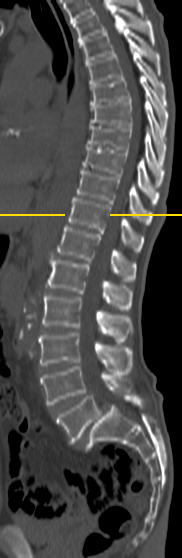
Sagittal CT along the spine; the yellow line, broken over the vertebra, marks the level of the next picture.
The line runs through the body of T11.
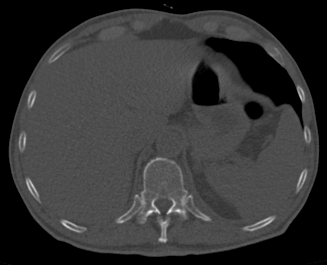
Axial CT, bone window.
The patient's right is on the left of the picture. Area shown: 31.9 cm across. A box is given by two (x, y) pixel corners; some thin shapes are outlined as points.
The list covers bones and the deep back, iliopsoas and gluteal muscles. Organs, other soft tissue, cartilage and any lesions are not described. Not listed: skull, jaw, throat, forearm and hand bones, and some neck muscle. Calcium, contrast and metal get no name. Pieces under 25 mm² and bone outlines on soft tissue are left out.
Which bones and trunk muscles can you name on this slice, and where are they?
Labeled structures:
- Part of T10: (157, 217)-(169, 241)
- T11 vertebra: (136, 157)-(187, 222)
- Left deep back muscles: (170, 220)-(229, 242)
- Right deep back muscles: (105, 222)-(158, 241)
- Right ribs: (49, 43)-(70, 62) and (28, 91)-(35, 107) and (19, 131)-(25, 150) and (25, 177)-(39, 201) and (114, 195)-(140, 222) and (60, 219)-(85, 232)
- Left ribs: (270, 51)-(281, 64) and (297, 85)-(304, 101) and (305, 126)-(310, 142) and (297, 168)-(307, 191) and (186, 195)-(210, 221) and (243, 216)-(275, 230)